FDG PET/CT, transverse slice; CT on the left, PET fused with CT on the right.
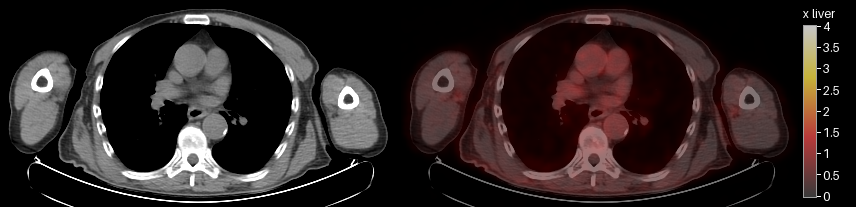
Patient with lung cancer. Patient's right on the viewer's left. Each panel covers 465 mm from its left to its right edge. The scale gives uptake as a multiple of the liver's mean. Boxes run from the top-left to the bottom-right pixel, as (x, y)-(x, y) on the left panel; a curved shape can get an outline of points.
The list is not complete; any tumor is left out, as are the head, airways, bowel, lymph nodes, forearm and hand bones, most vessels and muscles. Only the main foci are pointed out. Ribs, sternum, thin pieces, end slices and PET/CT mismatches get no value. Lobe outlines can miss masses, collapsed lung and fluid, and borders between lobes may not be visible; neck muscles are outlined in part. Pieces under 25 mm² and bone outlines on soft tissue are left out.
Chest.
The left lower lobe is at (213, 108)-(289, 173), mean uptake 0.2 times the liver's. Right lower lobe, (105, 106)-(186, 170), mean uptake 0.3 times the liver's. Right middle lobe at (140, 84)-(154, 106). Left upper lobe, (207, 27)-(291, 114), mean uptake 0.2 times the liver's. Right upper lobe (100, 24)-(200, 123): mean uptake 0.2 times the liver's. The aorta is at (175, 43)-(203, 74) and (203, 114)-(226, 139), mean uptake 0.7 times the liver's. Pulmonary artery (204, 47)-(227, 76) and (160, 91)-(177, 99): mean uptake 0.7 times the liver's. Left deep back muscles (195, 173)-(223, 188): mean uptake 0.4 times the liver's. The right deep back muscles are at (162, 172)-(188, 186). The left humerus is at (338, 87)-(358, 109), mean uptake 0.1 times the liver's. The right humerus is at (31, 69)-(52, 92), mean uptake 0.2 times the liver's. Sternum at (183, 14)-(209, 23). The vertebrae (parts of two levels) are at (180, 128)-(201, 136) and (168, 135)-(216, 177) and (190, 174)-(193, 185). Right ribs at (113, 37)-(128, 51) and (96, 76)-(102, 90) and (94, 105)-(100, 116) and (98, 123)-(104, 134) and (103, 143)-(113, 156) and outline (177, 149) (180, 152) (179, 159) (162, 175) (138, 179) (123, 174) (126, 171) (135, 173) (157, 171) (172, 159). Left ribs at (258, 36)-(271, 49) and (286, 66)-(293, 80) and (292, 98)-(297, 111) and (286, 123)-(293, 134) and (275, 143)-(286, 157) and (205, 150)-(220, 173) and (236, 170)-(267, 180).